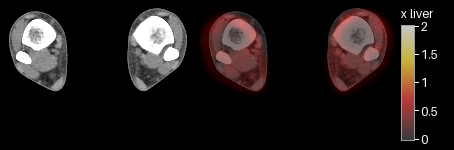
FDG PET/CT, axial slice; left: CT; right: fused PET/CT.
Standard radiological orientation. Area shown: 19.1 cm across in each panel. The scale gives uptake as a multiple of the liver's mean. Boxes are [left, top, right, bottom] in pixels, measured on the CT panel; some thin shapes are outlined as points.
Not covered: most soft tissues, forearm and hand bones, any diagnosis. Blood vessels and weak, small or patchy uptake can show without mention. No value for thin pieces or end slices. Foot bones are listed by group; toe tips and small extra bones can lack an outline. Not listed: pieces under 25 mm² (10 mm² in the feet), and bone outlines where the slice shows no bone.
The slice passes through the lower legs.
Outlined structures:
- Left fibula: [163, 47, 178, 61]
- Right fibula: [16, 51, 31, 64]
- Left tibia: [133, 16, 173, 54]; about 0.1 x liver
- Right tibia: [22, 18, 56, 50]; about 0.2 x liver